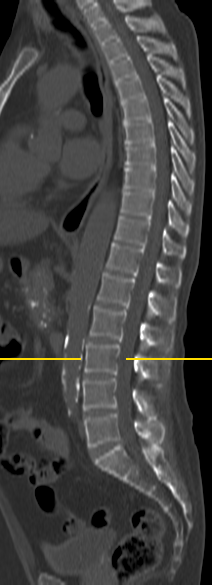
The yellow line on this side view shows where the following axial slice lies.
The slice is at L3.
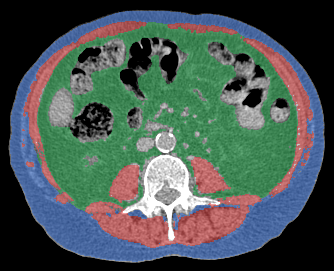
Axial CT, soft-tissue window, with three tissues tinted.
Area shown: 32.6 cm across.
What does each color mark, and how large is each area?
Green: visceral fat, 229 cm²
Red: skeletal muscle, 105 cm²
Blue: subcutaneous fat, 144 cm²